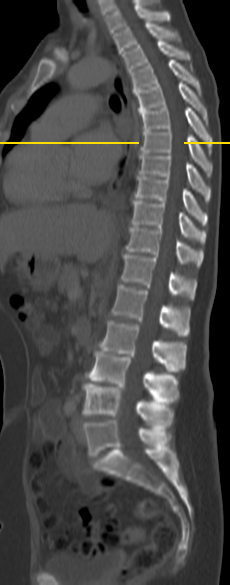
The yellow line on this side view shows where the following axial slice lies.
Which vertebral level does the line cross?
The line crosses the T7 vertebral body.
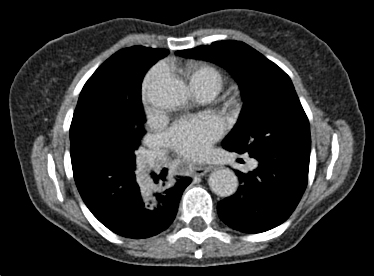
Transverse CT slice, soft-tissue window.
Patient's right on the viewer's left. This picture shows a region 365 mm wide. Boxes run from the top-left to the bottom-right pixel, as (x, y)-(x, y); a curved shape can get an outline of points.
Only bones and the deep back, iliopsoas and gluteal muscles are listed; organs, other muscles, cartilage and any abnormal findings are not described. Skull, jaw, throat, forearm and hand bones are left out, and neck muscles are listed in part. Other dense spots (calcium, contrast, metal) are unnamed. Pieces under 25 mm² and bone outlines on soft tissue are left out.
[{"structure": "part of T6", "location": "(195, 249)-(201, 257)"}, {"structure": "T7 vertebra", "location": "(183, 187)-(211, 223) and (168, 227)-(230, 242)"}, {"structure": "left 4th rib", "location": "(268, 56)-(291, 77)"}, {"structure": "left 5th rib", "location": "(300, 98)-(311, 120)"}, {"structure": "left 6th rib", "location": "(308, 150)-(314, 185)"}, {"structure": "left 7th rib", "location": "(243, 223)-(288, 240)"}, {"structure": "right 4th rib", "location": "(74, 66)-(96, 95)"}, {"structure": "right 5th rib", "location": "(63, 110)-(71, 131)"}, {"structure": "right 6th rib", "location": "(65, 152)-(71, 179)"}, {"structure": "right 7th rib", "location": "outline (81, 207) (85, 207) (97, 221) (122, 242) (112, 242) (106, 239) (89, 222)"}, {"structure": "sternum", "location": "(167, 37)-(193, 49)"}, {"structure": "left scapula", "location": "(327, 136)-(338, 177)"}, {"structure": "right scapula", "location": "(47, 156)-(61, 199)"}, {"structure": "left deep back muscles", "location": "(203, 240)-(239, 254)"}, {"structure": "right deep back muscles", "location": "(155, 238)-(193, 254)"}]